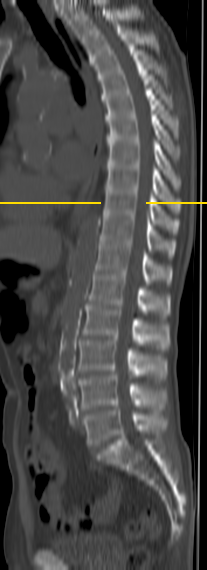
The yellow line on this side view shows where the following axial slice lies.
The line crosses the T10 vertebral body.
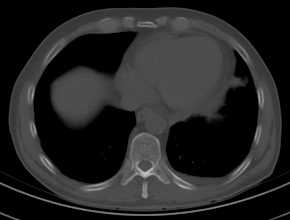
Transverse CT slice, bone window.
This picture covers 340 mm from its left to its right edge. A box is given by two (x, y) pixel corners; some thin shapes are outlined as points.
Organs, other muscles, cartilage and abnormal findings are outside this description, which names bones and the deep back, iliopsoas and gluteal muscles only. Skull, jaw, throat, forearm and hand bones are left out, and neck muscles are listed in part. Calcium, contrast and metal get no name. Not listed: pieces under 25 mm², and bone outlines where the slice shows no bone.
The part of T9 is at (142, 182)-(147, 197). T10: (121, 133)-(169, 184). Left rib 6 at (236, 44)-(249, 63). The left rib 7 is at (258, 88)-(263, 108). The left rib 8 is at (254, 126)-(260, 144). The left rib 9 is at (225, 159)-(250, 183). Left rib 10: (161, 162)-(193, 189). Right rib 6: (44, 45)-(58, 64). The right rib 7 is at (28, 86)-(33, 104). Right rib 8: (30, 122)-(36, 138). The right rib 9 is at (39, 155)-(55, 174). The right rib 10 is at (82, 178)-(114, 190) and (125, 161)-(129, 171). Sternum at (137, 22)-(155, 26). Left paraspinal muscles at (148, 180)-(187, 199). Right paraspinal muscles at (108, 180)-(141, 198).